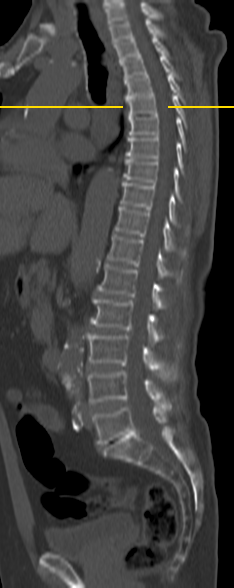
The yellow line on this side view shows where the following axial slice lies.
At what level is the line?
The line runs through the body of T6.
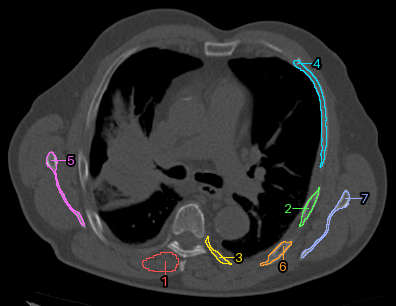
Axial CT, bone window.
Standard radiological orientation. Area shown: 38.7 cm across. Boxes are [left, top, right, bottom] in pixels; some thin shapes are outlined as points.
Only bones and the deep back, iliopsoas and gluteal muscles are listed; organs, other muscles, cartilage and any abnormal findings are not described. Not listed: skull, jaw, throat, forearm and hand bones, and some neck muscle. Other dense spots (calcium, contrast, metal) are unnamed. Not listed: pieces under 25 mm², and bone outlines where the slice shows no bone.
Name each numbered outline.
1: right paraspinal muscles
2: left rib 5
3: left rib 7
4: left rib 4
5: right scapula
6: left rib 6
7: left scapula
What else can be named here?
Part of T5: [180, 260, 185, 270]
T6: [173, 203, 204, 237] and [168, 241, 205, 256]
Right rib 4: outline 131,49 135,49 125,56 110,75 88,128 90,109 106,72 121,55
Right rib 5: [79, 152, 87, 189]
Right rib 6: [87, 209, 106, 241]
Right rib 7: [146, 248, 155, 253]
Sternum: [203, 40, 237, 55]
Left paraspinal muscles: [188, 257, 227, 280]